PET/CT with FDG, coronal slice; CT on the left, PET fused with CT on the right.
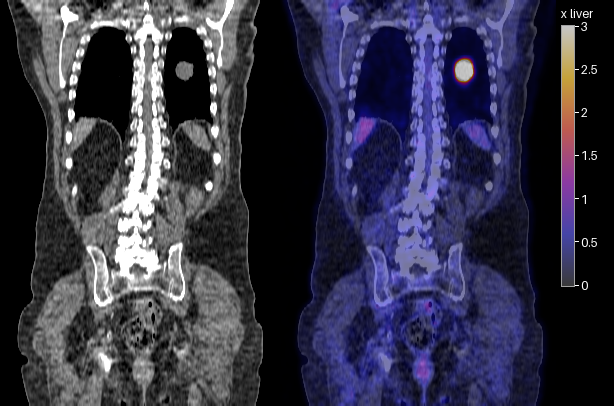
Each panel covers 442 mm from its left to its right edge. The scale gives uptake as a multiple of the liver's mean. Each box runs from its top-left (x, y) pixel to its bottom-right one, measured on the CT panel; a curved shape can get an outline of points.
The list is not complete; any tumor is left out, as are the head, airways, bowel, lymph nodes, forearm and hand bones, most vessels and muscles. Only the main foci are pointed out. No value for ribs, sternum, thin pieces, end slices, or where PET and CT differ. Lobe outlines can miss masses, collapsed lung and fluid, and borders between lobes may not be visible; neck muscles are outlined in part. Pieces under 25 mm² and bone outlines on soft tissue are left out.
The plane lies in the back part of the trunk.
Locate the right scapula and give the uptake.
Outline (61, 6) (67, 6) (67, 8) (68, 9) (70, 9) (70, 11) (71, 12) (73, 12) (73, 15) (74, 16) (76, 16) (76, 18) (77, 19) (77, 21) (72, 21) (71, 22) (71, 24) (67, 24) (66, 25) (66, 30) (64, 31) (64, 36) (63, 37) (63, 40) (62, 41) (62, 43) (61, 44) (61, 49) (60, 50) (60, 71) (62, 75) (63, 80) (64, 81) (63, 86) (60, 86) (60, 78) (59, 77) (59, 53) (60, 52) (60, 47) (61, 46) (61, 37) (63, 36) (63, 34) (64, 33) (64, 22) (62, 21) (62, 19) (61, 18); mean uptake 0.4 times the liver's.
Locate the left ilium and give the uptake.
At (168, 244) to (184, 299); mean uptake 0.4 times the liver's.
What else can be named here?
Right ribs: (92, 22) to (125, 27) and (81, 34) to (88, 43) and (127, 34) to (131, 40) and (132, 44) to (135, 52) and (76, 50) to (82, 55) and (134, 56) to (138, 68) and (72, 62) to (79, 71) and (133, 72) to (137, 80) and (70, 75) to (76, 83) and (132, 87) to (136, 96) and (70, 91) to (74, 99) and (132, 103) to (137, 111) and (68, 109) to (73, 121) and (131, 119) to (136, 127) and (66, 131) to (70, 143) and (131, 137) to (135, 146) and (126, 156) to (132, 165) and (66, 159) to (71, 168) and (72, 187) to (75, 196)
Sacrum: (109, 259) to (169, 299); mean uptake 0.4 times the liver's
Left gluteus maximus: (189, 265) to (240, 399); mean uptake 0.4 times the liver's
Left deep back muscles: (149, 197) to (196, 249) and (151, 0) to (170, 24); mean uptake 0.3 times the liver's
Right lower lobe: (75, 56) to (131, 140); mean uptake 0.3 times the liver's
Left gluteus medius: (182, 253) to (194, 280)
Right deep back muscles: (124, 0) to (142, 24) and (104, 231) to (118, 252); mean uptake 0.5 times the liver's
Right gluteus medius: (81, 253) to (93, 286)
Left upper lobe: (168, 28) to (204, 55); mean uptake 0.2 times the liver's
Left ischium: (182, 350) to (185, 352)
Vertebrae (parts of 17 levels): (143, 3) to (148, 8) and (143, 16) to (152, 24) and (127, 19) to (135, 30) and (162, 19) to (170, 27) and (137, 25) to (159, 33) and (134, 34) to (145, 43) and (152, 34) to (162, 43) and (139, 44) to (144, 61) and (153, 47) to (158, 58) and (139, 62) to (144, 74) and (152, 62) to (156, 77) and (137, 75) to (144, 90) and (151, 78) to (156, 90) and (137, 91) to (142, 102) and (152, 91) to (156, 102) and (152, 103) to (156, 115) and (138, 106) to (142, 115) and (138, 119) to (142, 130) and (152, 119) to (159, 133) and (138, 134) to (144, 149) and (153, 134) to (160, 152) and (135, 150) to (143, 168) and (152, 153) to (162, 174) and (130, 166) to (142, 193) and outline (157, 169) (159, 177) (165, 178) (165, 183) (155, 183) (154, 186) (151, 187) (149, 196) (147, 193) (148, 181) (150, 175) (153, 175) and (123, 181) to (159, 214) and (111, 200) to (127, 211) and (149, 203) to (153, 211) and (123, 212) to (145, 230) and (118, 219) to (123, 230) and (147, 222) to (151, 227) and (122, 228) to (140, 249) and outline (119, 237) (121, 237) (121, 246) (124, 253) (126, 250) (132, 250) (135, 244) (140, 250) (145, 250) (146, 253) (150, 253) (152, 250) (153, 255) (150, 261) (144, 261) (144, 256) (139, 255) (138, 252) (135, 252) (134, 255) (124, 261) (119, 255) and (149, 237) to (151, 243) and (143, 240) to (145, 246); mean uptake 0.5 times the liver's
Left lower lobe: (164, 47) to (211, 127); mean uptake 0.3 times the liver's
Right upper lobe: (81, 28) to (129, 68); mean uptake 0.3 times the liver's
Left ribs: (176, 16) to (186, 21) and (197, 28) to (205, 33) and (165, 34) to (171, 40) and (205, 41) to (211, 46) and (161, 47) to (165, 52) and (207, 53) to (213, 61) and (158, 59) to (163, 68) and (209, 69) to (214, 77) and (157, 72) to (161, 83) and (211, 84) to (215, 93) and (157, 87) to (162, 96) and (157, 103) to (163, 111) and (211, 103) to (216, 115) and (160, 119) to (166, 127) and (212, 128) to (217, 136) and (162, 137) to (168, 146) and (215, 153) to (219, 165) and (163, 159) to (169, 168) and (206, 181) to (211, 190)
Right ischium: (99, 353) to (111, 371)
Right gluteus maximus: (40, 272) to (81, 405); mean uptake 0.4 times the liver's
Right ilium: (86, 247) to (110, 305); mean uptake 0.5 times the liver's
Liver: (70, 119) to (96, 149); here 1.0 times the whole liver's mean
Left scapula: outline (227, 0) (233, 0) (233, 5) (222, 25) (221, 65) (217, 65) (221, 37) (218, 30) (215, 30) (214, 27) (209, 27) (207, 19) (210, 22) (219, 22) (223, 18)
Spleen: (183, 122) to (210, 149); mean uptake 0.7 times the liver's
Right hip bone: (107, 334) to (109, 339)
Focal uptake in the left lung field, in or next to the left lower lobe, at (174, 59) to (194, 83): peak above 3 times the liver's mean, the top of the scale.